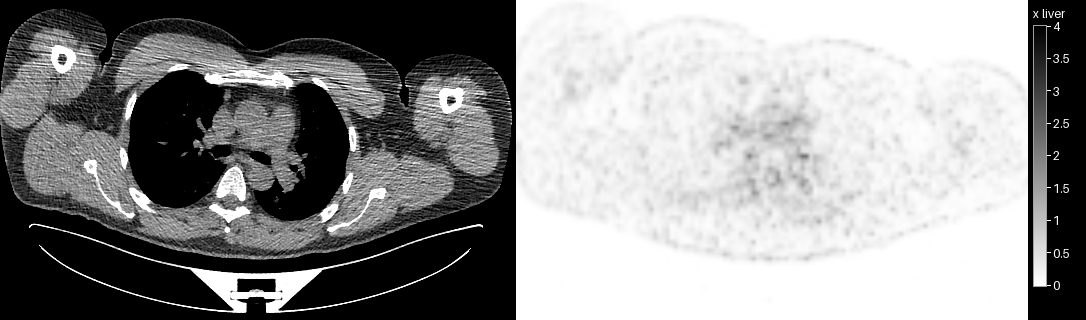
[18F]FDG PET/CT, axial view; CT on the left, PET in inverted gray scale on the right.
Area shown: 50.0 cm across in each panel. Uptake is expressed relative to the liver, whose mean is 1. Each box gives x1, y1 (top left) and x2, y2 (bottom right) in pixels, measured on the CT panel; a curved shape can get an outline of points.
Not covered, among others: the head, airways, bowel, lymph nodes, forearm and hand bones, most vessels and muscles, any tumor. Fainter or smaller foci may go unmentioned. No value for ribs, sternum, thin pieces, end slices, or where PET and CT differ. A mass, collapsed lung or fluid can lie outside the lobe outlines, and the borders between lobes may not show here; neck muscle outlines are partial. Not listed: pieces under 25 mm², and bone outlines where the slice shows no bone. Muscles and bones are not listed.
Thoracic level.
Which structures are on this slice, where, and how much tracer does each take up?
Left lower lobe x1=253 y1=181 x2=315 y2=220: mean uptake 0.5 times the liver's. Right lower lobe x1=147 y1=159 x2=223 y2=206: mean uptake 0.5 times the liver's. Left upper lobe x1=288 y1=86 x2=347 y2=212: mean uptake 0.3 times the liver's. Right upper lobe x1=130 y1=73 x2=220 y2=192: mean uptake 0.3 times the liver's. Aorta, x1=236 y1=101 x2=266 y2=134 and x1=249 y1=166 x2=274 y2=189, mean uptake 0.8 times the liver's. Pulmonary artery, x1=235 y1=107 x2=291 y2=183, mean uptake 0.9 times the liver's.